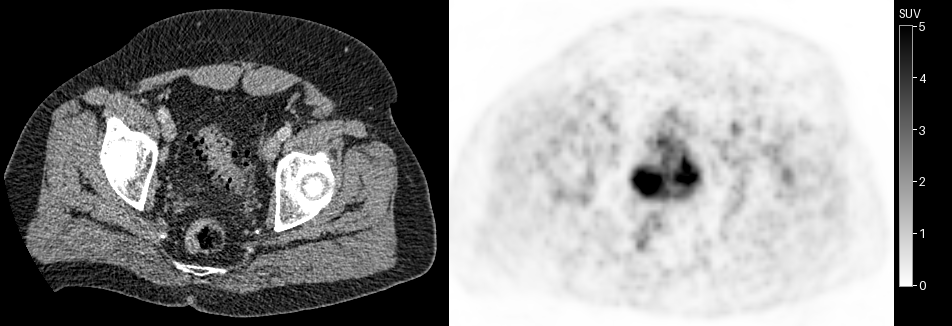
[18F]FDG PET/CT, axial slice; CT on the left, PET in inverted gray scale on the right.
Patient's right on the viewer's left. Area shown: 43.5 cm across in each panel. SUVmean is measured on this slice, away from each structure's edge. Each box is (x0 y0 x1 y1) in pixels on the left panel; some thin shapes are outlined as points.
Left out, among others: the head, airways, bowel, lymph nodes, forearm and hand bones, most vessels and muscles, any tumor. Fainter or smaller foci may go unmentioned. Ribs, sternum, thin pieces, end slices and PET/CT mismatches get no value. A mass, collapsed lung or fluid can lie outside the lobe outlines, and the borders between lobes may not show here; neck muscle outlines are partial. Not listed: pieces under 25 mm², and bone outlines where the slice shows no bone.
Pelvic level.
Left external iliac or femoral artery: (277 125 291 139). Right external iliac or femoral artery at (157 107 168 121). Left external iliac or femoral vein (263 136 280 159): SUVmean 1.3. Right external iliac or femoral vein (161 119 176 141): SUVmean 1.1. Left gluteus maximus (226 227 393 290): SUVmean 0.5. Right gluteus maximus, (34 193 174 283), SUVmean 0.5. Left gluteus medius, (331 162 391 235), SUVmean 0.7. The right gluteus medius is at (46 123 88 209), SUVmean 0.8. Left gluteus minimus outline 351,153 356,153 362,160 356,193 334,218 316,229 309,229 340,193: SUVmean 0.9. Right gluteus minimus, (77 120 113 195), SUVmean 0.9. The left iliopsoas is at (286 122 357 152), SUVmean 0.9. Right iliopsoas, (104 94 156 135), SUVmean 0.8. Left ilium and acetabulum, (274 151 333 232), SUVmean 0.8. Right ilium and acetabulum, (100 117 157 210), SUVmean 1.0. Sacrum: (174 262 225 275). Left femur at (302 174 329 198).
There is also increased uptake at (184 169 214 195) and (225 157 248 186) (highest among them: peak above SUV 5, the top of the scale).